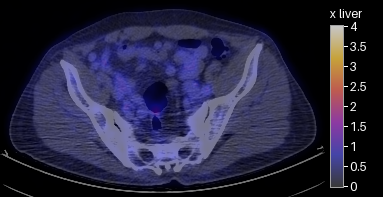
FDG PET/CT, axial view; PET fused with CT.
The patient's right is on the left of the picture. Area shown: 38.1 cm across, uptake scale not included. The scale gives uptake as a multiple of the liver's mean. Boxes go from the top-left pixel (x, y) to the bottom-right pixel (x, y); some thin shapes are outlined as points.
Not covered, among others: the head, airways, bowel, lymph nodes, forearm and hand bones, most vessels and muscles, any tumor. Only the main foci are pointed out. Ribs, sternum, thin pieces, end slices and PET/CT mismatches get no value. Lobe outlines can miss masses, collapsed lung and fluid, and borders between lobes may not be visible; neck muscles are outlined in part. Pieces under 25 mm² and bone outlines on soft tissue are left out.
Pelvic level.
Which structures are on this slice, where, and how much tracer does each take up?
Outlined structures:
- Left iliac artery: (201, 85) to (209, 95)
- Right iliac artery: (115, 84) to (128, 87)
- Left iliac vein: (188, 88) to (200, 99)
- Right iliac vein: (113, 88) to (123, 99)
- Left gluteus maximus: (203, 123) to (286, 170); mean uptake 0.2 times the liver's
- Right gluteus maximus: outline (40, 129) (86, 140) (117, 159) (132, 174) (119, 174) (58, 150) (45, 142); mean uptake 0.3 times the liver's
- Left gluteus medius: (231, 66) to (287, 129); mean uptake 0.3 times the liver's
- Right gluteus medius: outline (46, 73) (51, 77) (51, 91) (57, 105) (67, 115) (93, 130) (96, 137) (48, 130) (37, 124) (36, 88); mean uptake 0.3 times the liver's
- Left gluteus minimus: outline (262, 53) (272, 58) (273, 67) (261, 93) (250, 103) (241, 106) (241, 99) (256, 80) (258, 58); mean uptake 0.3 times the liver's
- Right gluteus minimus: outline (54, 67) (60, 69) (68, 95) (85, 114) (87, 121) (71, 114) (58, 101) (52, 83); mean uptake 0.4 times the liver's
- Left iliopsoas: (204, 43) to (253, 95); mean uptake 0.2 times the liver's
- Right iliopsoas: (68, 56) to (110, 103); mean uptake 0.4 times the liver's
- Left ilium: outline (258, 44) (261, 49) (253, 85) (236, 102) (219, 137) (204, 157) (203, 126) (209, 114) (207, 104) (228, 94) (237, 85); mean uptake 0.4 times the liver's
- Right ilium: outline (62, 60) (75, 69) (86, 94) (112, 112) (113, 124) (121, 134) (124, 159) (119, 159) (109, 149) (90, 117) (71, 97) (61, 65); mean uptake 0.4 times the liver's
- Sacrum: outline (203, 104) (207, 110) (202, 126) (203, 156) (199, 162) (185, 163) (177, 171) (173, 164) (168, 168) (161, 165) (158, 174) (149, 167) (134, 169) (128, 164) (122, 133) (115, 121) (115, 115) (130, 125) (136, 142) (151, 146) (162, 145) (171, 143) (176, 137) (186, 136) (191, 130) (189, 118); mean uptake 0.5 times the liver's